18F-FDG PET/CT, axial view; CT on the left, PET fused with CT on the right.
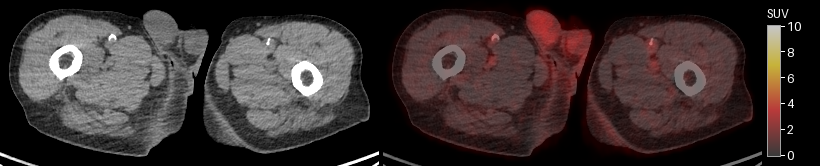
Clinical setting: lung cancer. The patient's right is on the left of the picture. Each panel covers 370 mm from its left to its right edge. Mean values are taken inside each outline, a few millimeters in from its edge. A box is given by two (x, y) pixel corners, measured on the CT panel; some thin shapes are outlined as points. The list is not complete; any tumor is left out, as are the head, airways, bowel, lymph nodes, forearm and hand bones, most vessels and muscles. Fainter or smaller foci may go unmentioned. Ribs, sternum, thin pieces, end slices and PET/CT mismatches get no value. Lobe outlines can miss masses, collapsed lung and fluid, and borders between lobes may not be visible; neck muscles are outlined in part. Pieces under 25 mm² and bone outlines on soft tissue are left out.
Level of the upper thighs, below the pelvic bones.
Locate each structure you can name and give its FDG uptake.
The left gluteus maximus is at (286, 109)-(321, 128), SUVmean about 0.8. The right gluteus maximus is at (64, 107)-(127, 134), SUVmean about 0.8. The left femur is at (291, 61)-(322, 95), SUVmean about 0.5. Right femur, (49, 44)-(82, 78), SUVmean about 0.5.